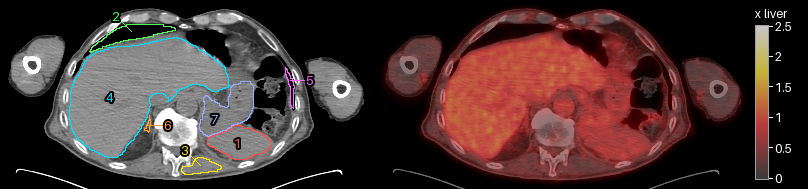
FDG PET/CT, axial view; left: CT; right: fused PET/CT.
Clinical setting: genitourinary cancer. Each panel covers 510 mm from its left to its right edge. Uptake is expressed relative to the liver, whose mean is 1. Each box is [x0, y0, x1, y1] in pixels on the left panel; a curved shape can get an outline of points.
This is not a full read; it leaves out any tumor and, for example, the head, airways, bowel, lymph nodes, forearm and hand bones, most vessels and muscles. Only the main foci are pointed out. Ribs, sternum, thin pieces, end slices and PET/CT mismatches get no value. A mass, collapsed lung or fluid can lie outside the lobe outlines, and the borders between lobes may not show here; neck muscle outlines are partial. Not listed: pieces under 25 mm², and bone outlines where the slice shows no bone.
Lower chest and upper abdomen.
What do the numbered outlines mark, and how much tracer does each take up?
1: spleen, about 0.7 x liver
2: middle lobe of the right lung, about 0.1 x liver
3: left paraspinal muscles, about 0.3 x liver
4: liver, mean uptake on this slice 1.0 times the whole liver's mean
5: lower lobe of the left lung
6: right adrenal
7: stomach with its contents, about 0.8 x liver
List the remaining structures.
Lower lobe of the right lung: [74, 62, 81, 74]
Aorta: [176, 96, 196, 116]; about 0.8 x liver
IVC: [150, 94, 167, 104]; about 0.8 x liver
Right paraspinal muscles: [138, 156, 171, 173]; about 0.4 x liver
Left humerus: [332, 80, 350, 97]; about 0.2 x liver
Right humerus: [23, 56, 40, 73]; about 0.2 x liver
Sternum: [181, 24, 186, 27]
Vertebrae (parts of two levels): [162, 115, 195, 146] and [163, 147, 169, 163] and [184, 149, 191, 164] and [166, 154, 185, 175]
Right ribs: [93, 25, 112, 42] and [69, 62, 75, 74] and [63, 89, 68, 103] and [60, 111, 67, 127] and [74, 140, 86, 153] and [109, 163, 125, 168]
Left ribs: [264, 36, 277, 50] and [291, 70, 298, 84] and [296, 97, 299, 109] and [292, 117, 298, 131] and [272, 142, 284, 154] and [239, 162, 253, 167]